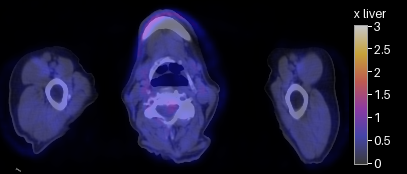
FDG PET/CT, axial slice; fused image.
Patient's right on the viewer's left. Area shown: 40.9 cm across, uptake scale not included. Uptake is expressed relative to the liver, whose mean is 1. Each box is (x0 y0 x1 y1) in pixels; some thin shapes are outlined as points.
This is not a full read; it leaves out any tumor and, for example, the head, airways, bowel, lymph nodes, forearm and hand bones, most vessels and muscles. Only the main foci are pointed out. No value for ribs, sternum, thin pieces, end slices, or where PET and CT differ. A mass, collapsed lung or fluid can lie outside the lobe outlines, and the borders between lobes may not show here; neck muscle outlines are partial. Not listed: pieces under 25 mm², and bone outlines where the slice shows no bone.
Level of the middle cervical spine.
Anatomy and uptake:
Left humerus: (286 84 306 118); mean uptake 0.2 times the liver's
Right humerus: (46 78 68 110); mean uptake 0.4 times the liver's
Cervical vertebrae (parts of two levels): (145 92 193 124) and (181 113 190 118) and (165 121 171 124)